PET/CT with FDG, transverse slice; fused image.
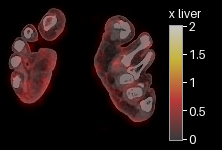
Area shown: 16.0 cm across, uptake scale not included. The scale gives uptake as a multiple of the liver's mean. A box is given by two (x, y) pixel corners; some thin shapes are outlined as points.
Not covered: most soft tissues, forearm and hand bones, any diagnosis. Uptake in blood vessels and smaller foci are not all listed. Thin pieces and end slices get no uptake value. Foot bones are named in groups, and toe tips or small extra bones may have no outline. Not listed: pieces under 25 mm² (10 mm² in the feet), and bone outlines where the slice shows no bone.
Ankle or foot level.
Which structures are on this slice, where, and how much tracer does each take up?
On this slice:
Left metatarsal and toe bones: (121, 35)-(152, 97) and (116, 19)-(130, 37) and (142, 98)-(152, 111)
Right toe bones: (42, 15)-(55, 28) and (11, 55)-(20, 66) and (15, 41)-(23, 51) and (13, 75)-(20, 86) and (24, 27)-(32, 37)